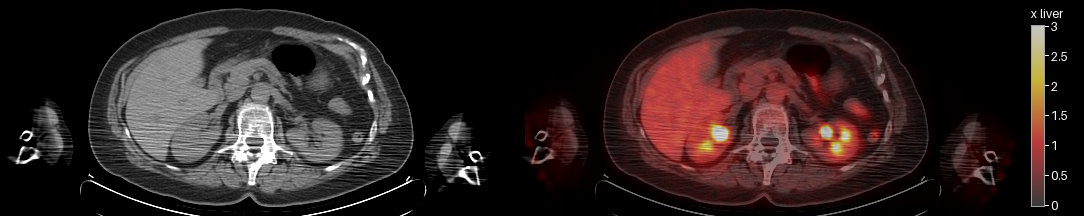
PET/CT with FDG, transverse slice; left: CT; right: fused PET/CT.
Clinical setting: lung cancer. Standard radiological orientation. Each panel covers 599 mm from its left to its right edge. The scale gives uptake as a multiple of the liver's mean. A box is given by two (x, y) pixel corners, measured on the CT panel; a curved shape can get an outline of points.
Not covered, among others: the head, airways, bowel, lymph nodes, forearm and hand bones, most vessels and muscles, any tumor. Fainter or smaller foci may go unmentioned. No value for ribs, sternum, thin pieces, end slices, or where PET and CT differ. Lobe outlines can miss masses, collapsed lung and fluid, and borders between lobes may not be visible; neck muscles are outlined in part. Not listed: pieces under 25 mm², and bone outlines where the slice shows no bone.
Abdominal level.
Gallbladder: (193, 77)-(202, 84). Left kidney, (287, 118)-(342, 161), mean uptake 1.5 times the liver's. Right kidney, (171, 114)-(220, 161), mean uptake 1.7 times the liver's. The liver is at (125, 38)-(217, 159), mean uptake on this slice 1.0 times the whole liver's mean. Pancreas, (225, 60)-(265, 90), mean uptake 0.6 times the liver's. Stomach at (311, 74)-(327, 87) and (260, 42)-(277, 54). The aorta is at (251, 83)-(269, 101), mean uptake 0.8 times the liver's. Inferior vena cava at (227, 88)-(243, 101). Left deep back muscles (259, 157)-(313, 191): mean uptake 0.3 times the liver's. The right deep back muscles are at (190, 161)-(245, 186), mean uptake 0.4 times the liver's. Left psoas: (278, 127)-(281, 138). Right psoas: (226, 123)-(232, 139). The vertebrae (parts of two levels) are at (219, 105)-(285, 163) and (239, 153)-(248, 160) and outline (264, 154) (268, 161) (259, 166) (254, 176) (254, 183) (250, 184) (249, 166) (255, 164), mean uptake 0.5 times the liver's. Left ribs at (370, 123)-(376, 140) and (325, 165)-(338, 170).
On PET there is increased uptake at (305, 126)-(316, 138), (316, 142)-(325, 153) and (326, 129)-(334, 141), in or next to the left kidney (brightest of these: peak above 3 times the liver's mean, the top of the scale). On PET there is increased uptake at (187, 142)-(195, 149) and (197, 125)-(213, 141), in or next to the right kidney (brightest of these: peak above 3 times the liver's mean, the top of the scale).